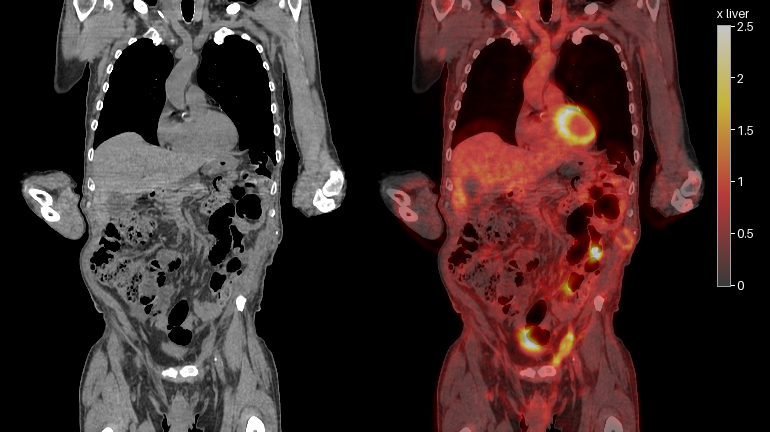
PET/CT with FDG, coronal reformat; CT on the left, PET fused with CT on the right.
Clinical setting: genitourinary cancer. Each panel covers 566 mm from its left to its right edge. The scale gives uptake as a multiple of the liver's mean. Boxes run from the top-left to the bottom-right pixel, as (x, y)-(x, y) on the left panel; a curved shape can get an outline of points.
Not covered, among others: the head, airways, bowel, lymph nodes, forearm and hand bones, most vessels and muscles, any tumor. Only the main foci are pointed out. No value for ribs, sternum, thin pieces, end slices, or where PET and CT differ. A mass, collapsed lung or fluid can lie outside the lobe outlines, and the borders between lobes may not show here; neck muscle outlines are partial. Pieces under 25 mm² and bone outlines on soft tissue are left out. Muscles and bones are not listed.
The plane lies in the front part of the trunk.
Urinary bladder, (163, 344)-(184, 358), peak uptake 2.3 times the liver's mean. Gallbladder, (106, 193)-(133, 219), mean uptake 0.6 times the liver's. The liver is at (93, 133)-(212, 229), mean uptake on this slice 0.9 times the whole liver's mean. The left lower lobe is at (245, 135)-(274, 163), mean uptake 0.2 times the liver's. Right lower lobe: (93, 142)-(101, 148). Right middle lobe, (95, 98)-(163, 145), mean uptake 0.2 times the liver's. Left upper lobe, (197, 38)-(272, 150), mean uptake 0.1 times the liver's. Right upper lobe, (106, 41)-(173, 104), mean uptake 0.1 times the liver's. Pancreas (165, 185)-(206, 213): mean uptake 0.6 times the liver's. Stomach, (202, 157)-(237, 176) and outline (194, 173) (197, 173) (200, 177) (200, 181) (196, 185) (173, 191) (167, 198) (163, 197) (163, 193) (172, 192) (174, 186) (180, 180), mean uptake 0.5 times the liver's. Left thyroid lobe, (193, 0)-(203, 21), mean uptake 0.7 times the liver's. Right thyroid lobe, (173, 0)-(181, 20), mean uptake 0.7 times the liver's. Myocardium, (196, 108)-(238, 153), mean uptake 1.7 times the liver's. Right atrium (156, 104)-(177, 144): mean uptake 0.7 times the liver's. Left ventricle, (206, 116)-(234, 147), mean uptake 1.3 times the liver's. Right ventricle (172, 100)-(207, 153): mean uptake 0.9 times the liver's. Aorta, (166, 54)-(196, 109), mean uptake 0.9 times the liver's. Left femoral artery: (215, 351)-(222, 369). The pulmonary artery is at (186, 85)-(204, 100), mean uptake 0.9 times the liver's.
On PET there is increased uptake at (164, 331)-(179, 348), in or next to the urinary bladder (peak above 2.5 times the liver's mean, the top of the scale).
Further areas of uptake in the abdomen or pelvis: (233, 247)-(242, 258); peak above 2.5 times the liver's mean, the top of the scale.